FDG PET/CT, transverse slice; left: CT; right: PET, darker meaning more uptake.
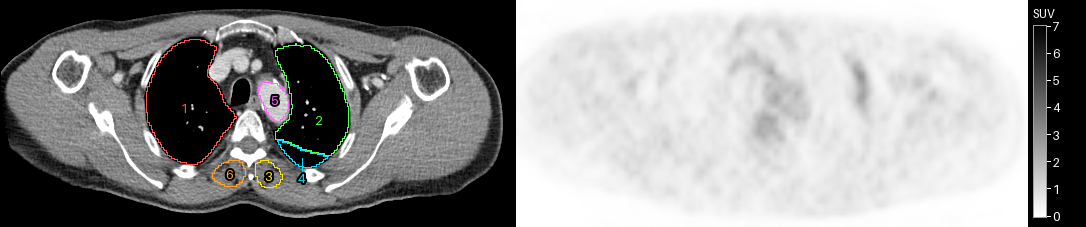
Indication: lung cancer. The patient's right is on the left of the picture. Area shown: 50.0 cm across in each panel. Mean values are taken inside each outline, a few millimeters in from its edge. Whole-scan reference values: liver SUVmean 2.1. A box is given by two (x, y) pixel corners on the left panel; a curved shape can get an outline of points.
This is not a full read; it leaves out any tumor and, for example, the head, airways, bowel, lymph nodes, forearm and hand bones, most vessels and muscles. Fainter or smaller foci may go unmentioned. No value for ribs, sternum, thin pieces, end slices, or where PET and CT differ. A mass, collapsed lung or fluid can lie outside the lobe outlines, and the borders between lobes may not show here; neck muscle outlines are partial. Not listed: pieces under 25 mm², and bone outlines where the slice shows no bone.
Thoracic level.
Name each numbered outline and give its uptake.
1: right upper lobe, SUVmean 0.6, well below the liver
2: left upper lobe, SUVmean 0.6, well below the liver
3: left deep back muscles, SUVmean 0.7
4: left lower lobe
5: aorta, SUVmean 1.6, below the liver
6: right deep back muscles, SUVmean 0.6
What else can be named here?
Left humerus: (406, 57)-(449, 100); SUVmean 0.5
Right humerus: (52, 50)-(91, 93); SUVmean 0.7
Left scapula: outline (405, 96) (412, 104) (412, 111) (399, 130) (381, 142) (371, 160) (357, 174) (327, 190) (329, 185) (342, 182) (370, 158) (388, 117); SUVmean 1.0
Right scapula: outline (91, 102) (110, 114) (115, 134) (131, 161) (147, 177) (160, 182) (160, 187) (138, 173) (115, 139) (101, 131) (90, 111); SUVmean 0.8
Sternum: (217, 20)-(272, 37)
Vertebrae (parts of two levels): (232, 111)-(263, 141) and (231, 148)-(265, 164) and (247, 175)-(253, 179); SUVmean 2.1
Right ribs: (141, 53)-(159, 87) and (144, 133)-(159, 155) and (175, 165)-(196, 176)
Left ribs: (337, 57)-(353, 89) and (340, 134)-(353, 156) and (303, 170)-(322, 181)